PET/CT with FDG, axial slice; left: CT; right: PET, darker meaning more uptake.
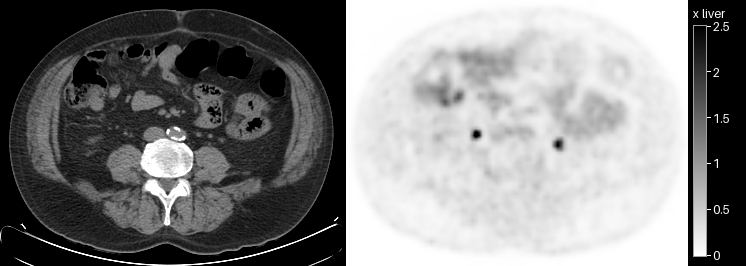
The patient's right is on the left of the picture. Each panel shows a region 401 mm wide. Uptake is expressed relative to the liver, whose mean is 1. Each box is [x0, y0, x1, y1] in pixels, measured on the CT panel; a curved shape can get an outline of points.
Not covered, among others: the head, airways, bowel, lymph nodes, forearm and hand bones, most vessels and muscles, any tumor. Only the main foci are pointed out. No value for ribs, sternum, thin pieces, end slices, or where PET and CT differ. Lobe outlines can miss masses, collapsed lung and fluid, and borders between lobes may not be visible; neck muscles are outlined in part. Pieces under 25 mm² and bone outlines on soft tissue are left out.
Abdominal level.
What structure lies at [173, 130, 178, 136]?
Aorta.
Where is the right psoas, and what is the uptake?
At [108, 146, 139, 181]; mean uptake 0.3 times the liver's.
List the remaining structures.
Left psoas: [196, 147, 226, 179]; mean uptake 0.3 times the liver's
Inferior vena cava: [144, 127, 163, 140]
Right deep back muscles: [105, 195, 161, 231]; mean uptake 0.3 times the liver's
Left common iliac artery: [178, 131, 185, 139]
Vertebrae (parts of two levels): [141, 139, 192, 177] and [143, 180, 155, 190] and [180, 180, 189, 192] and outline 153,185 166,195 179,185 186,192 185,195 177,196 172,202 168,224 164,223 166,211 163,202 150,191
Right kidney: [91, 137, 98, 141]
Left deep back muscles: [175, 192, 230, 232]; mean uptake 0.3 times the liver's
Right common iliac artery: [168, 129, 174, 134]
There is increased uptake outside the named organs at [127, 131, 133, 137] (peak above 2.5 times the liver's mean, the top of the scale).